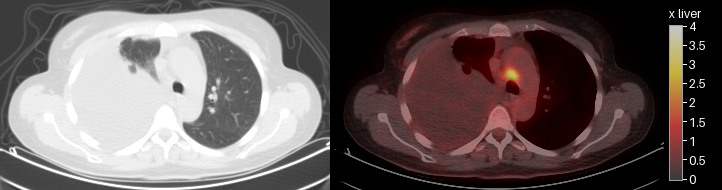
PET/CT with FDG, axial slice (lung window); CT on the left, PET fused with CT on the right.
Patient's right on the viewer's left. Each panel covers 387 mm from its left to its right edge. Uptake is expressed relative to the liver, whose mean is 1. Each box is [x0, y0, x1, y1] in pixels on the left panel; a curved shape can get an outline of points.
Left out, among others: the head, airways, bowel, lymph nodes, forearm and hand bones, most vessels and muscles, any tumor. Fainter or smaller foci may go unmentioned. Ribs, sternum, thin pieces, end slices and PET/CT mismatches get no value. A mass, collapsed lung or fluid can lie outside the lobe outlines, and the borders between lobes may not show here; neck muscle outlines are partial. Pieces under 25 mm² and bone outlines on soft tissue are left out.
Thoracic level.
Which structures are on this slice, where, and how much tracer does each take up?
Left lower lobe [183, 120, 243, 149]: mean uptake 0.3 times the liver's. Left upper lobe, [191, 30, 262, 134], mean uptake 0.2 times the liver's. Aorta [172, 48, 203, 120]: mean uptake 0.7 times the liver's away from the focus. Left deep back muscles, [170, 146, 194, 161], mean uptake 0.3 times the liver's. Right deep back muscles [138, 145, 162, 161]: mean uptake 0.4 times the liver's. The left scapula is at outline 283,109 286,109 288,113 280,121 277,129 268,138 252,147 243,157 240,157 240,153 268,136 274,130. Right scapula: outline 47,113 53,116 59,132 65,138 101,160 89,160 80,148 62,138 55,126 45,119 44,115. The sternum is at [154, 24, 176, 36]. The vertebrae (parts of two levels) are at [153, 106, 177, 129] and [168, 134, 177, 142] and [153, 135, 162, 142] and [152, 139, 172, 156] and [180, 142, 190, 149] and [142, 145, 149, 149]. The right ribs are at [119, 30, 131, 36] and [69, 61, 81, 83] and [68, 105, 76, 123] and outline 152,127 152,134 139,149 127,154 120,153 123,149 140,140 and [82, 134, 97, 147]. The left ribs are at [200, 25, 210, 29] and [251, 55, 263, 75] and [261, 94, 266, 114] and outline 178,127 193,141 207,149 217,152 218,155 211,155 195,150 177,131 and [240, 129, 255, 144].
Focal uptake at the edge of the aorta, at [168, 69, 184, 82]: peak uptake 3.7 times the liver's mean.